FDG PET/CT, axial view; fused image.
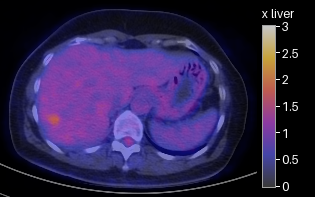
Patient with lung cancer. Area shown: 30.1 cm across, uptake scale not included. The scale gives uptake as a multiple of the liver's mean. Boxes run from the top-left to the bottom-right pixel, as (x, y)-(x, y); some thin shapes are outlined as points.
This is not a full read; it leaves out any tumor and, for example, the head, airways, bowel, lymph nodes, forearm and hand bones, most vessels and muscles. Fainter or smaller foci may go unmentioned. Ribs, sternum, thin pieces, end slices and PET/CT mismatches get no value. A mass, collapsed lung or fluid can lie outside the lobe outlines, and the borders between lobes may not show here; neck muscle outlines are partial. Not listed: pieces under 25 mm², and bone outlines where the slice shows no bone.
Abdomen.
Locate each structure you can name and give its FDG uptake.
Structures:
- Liver: (38, 43)-(194, 146); here 1.0 times the whole liver's mean
- Spleen: (149, 108)-(216, 151); about 0.8 x liver
- Stomach with its contents: (143, 59)-(207, 119); about 0.8 x liver
- Aorta: (130, 95)-(149, 114)
- Left paraspinal muscles: (130, 153)-(174, 173); about 0.4 x liver
- Right paraspinal muscles: (76, 151)-(121, 167); about 0.4 x liver
- Vertebra: (114, 111)-(141, 140) and (112, 141)-(139, 159)
- Right ribs: (71, 38)-(82, 44) and (43, 54)-(52, 65) and (34, 79)-(39, 91) and (33, 105)-(37, 121) and (46, 140)-(60, 152) and (85, 146)-(99, 152)
- Left ribs: (188, 42)-(196, 50) and (210, 61)-(218, 73) and (219, 86)-(224, 99) and (217, 115)-(224, 130) and (191, 147)-(207, 157) and (157, 152)-(174, 159)